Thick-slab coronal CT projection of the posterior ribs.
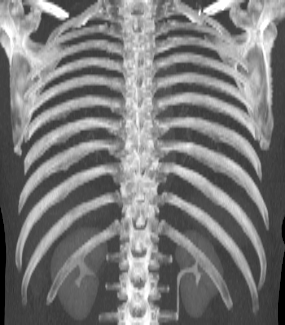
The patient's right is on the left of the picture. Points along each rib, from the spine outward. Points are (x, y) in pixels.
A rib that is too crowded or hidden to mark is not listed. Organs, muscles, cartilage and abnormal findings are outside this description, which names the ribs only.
Right rib 1: (108, 6) (87, 11)
Right rib 2: (108, 16) (66, 24)
Right rib 3: (108, 30) (88, 30) (67, 36)
Right rib 4: (109, 46) (88, 44) (67, 52)
Right rib 5: (109, 64) (88, 61) (68, 66)
Right rib 6: (109, 81) (89, 79) (68, 85)
Right rib 7: (109, 102) (88, 100) (68, 107)
Right rib 8: (110, 124) (89, 123) (68, 130)
Right rib 9: (110, 145) (89, 146) (68, 157)
Right rib 10: (110, 168) (89, 174) (69, 185)
Right rib 11: (110, 196) (90, 205) (69, 218)
Right rib 12: (110, 232) (89, 246) (68, 264)
Left rib 1: (166, 4) (187, 6)
Left rib 2: (166, 14) (208, 19)
Left rib 3: (167, 26) (187, 25) (208, 29)
Left rib 4: (167, 43) (188, 39) (209, 45)
Left rib 5: (168, 61) (188, 56) (209, 62)
Left rib 6: (168, 80) (189, 78) (209, 82)
Left rib 7: (168, 100) (188, 98) (209, 102)
Left rib 8: (168, 124) (189, 122) (210, 128)
Left rib 9: (168, 146) (189, 148) (210, 158)
Left rib 10: (168, 168) (189, 175) (210, 190)
Left rib 11: (169, 197) (190, 208) (210, 224)
Left rib 12: (168, 231) (189, 246) (209, 267)